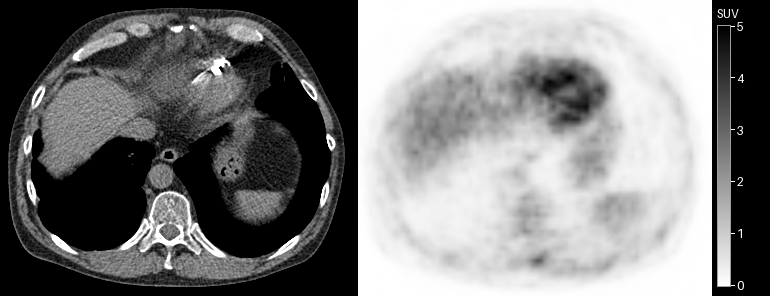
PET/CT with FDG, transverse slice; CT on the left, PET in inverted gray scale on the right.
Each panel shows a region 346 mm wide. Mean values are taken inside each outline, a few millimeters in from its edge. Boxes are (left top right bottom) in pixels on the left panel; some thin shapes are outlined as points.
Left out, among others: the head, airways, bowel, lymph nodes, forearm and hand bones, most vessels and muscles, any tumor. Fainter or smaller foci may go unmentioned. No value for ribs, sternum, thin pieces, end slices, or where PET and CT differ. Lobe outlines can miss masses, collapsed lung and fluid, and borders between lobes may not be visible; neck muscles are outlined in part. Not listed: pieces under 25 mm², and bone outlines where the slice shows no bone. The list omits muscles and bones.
Lower chest and upper abdomen.
| Structure | Location | Uptake |
|---|---|---|
| liver | (44 78 136 169) | SUVmean about 2.1 |
| left lower lobe | outline 298,82 319,110 330,153 327,178 320,189 316,208 307,225 277,248 253,257 232,254 204,234 194,199 175,172 175,161 190,153 189,147 194,142 226,125 230,131 215,141 208,153 226,211 251,226 279,218 288,209 300,181 303,153 291,130 270,112 258,109 255,102 272,85 | SUVmean about 0.5 |
| right lower lobe | (32 138 154 249) and (32 132 40 155) | SUVmean about 0.4 |
| left upper lobe | (271 64 297 84) | - |
| spleen | (237 190 280 217) | SUVmean about 1.7 |
| stomach | (215 121 251 180) | - |
| myocardium | (204 81 242 115) | peak SUV 4.8 in this picture |
| right ventricle | (184 56 230 94) | - |
| aorta | (147 164 173 188) | SUVmean about 1.1 |
| inferior vena cava | (121 118 154 140) | SUVmean about 1.5 |